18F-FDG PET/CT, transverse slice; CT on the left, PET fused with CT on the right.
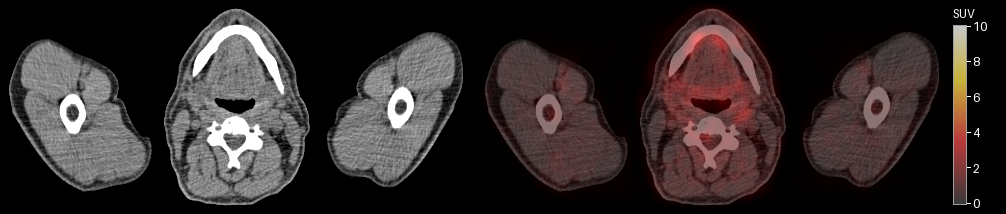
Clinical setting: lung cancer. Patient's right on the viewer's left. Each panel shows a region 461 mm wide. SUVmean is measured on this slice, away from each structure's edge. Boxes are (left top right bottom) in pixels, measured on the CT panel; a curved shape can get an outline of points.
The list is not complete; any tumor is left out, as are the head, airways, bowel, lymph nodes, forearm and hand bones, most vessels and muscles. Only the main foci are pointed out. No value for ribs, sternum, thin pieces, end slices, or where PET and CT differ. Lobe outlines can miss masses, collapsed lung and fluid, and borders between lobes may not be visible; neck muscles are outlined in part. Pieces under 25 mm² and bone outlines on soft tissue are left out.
Level of the middle cervical spine.
On this slice:
- Left humerus: (387 87 413 128); SUVmean 0.8
- Right humerus: (60 94 85 133); SUVmean 1.0
- Cervical vertebra: (208 117 262 168); SUVmean 1.3
Focal uptake at the level of the middle of the neck, over 4 cm in front of the spine, near the midline, at (235 35 249 49): peak SUV 3.6 in this picture. There is a focus of increased uptake at the level of the middle of the neck, over 4 cm in front of the spine (peak SUV 3.5 in this picture), at (216 33 227 47). There is a focus of increased uptake at the level of the middle of the neck, left of the midline, in front of the spine (peak SUV 2.6 in this picture), at (242 91 249 94).